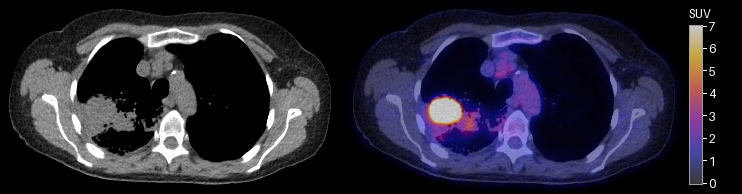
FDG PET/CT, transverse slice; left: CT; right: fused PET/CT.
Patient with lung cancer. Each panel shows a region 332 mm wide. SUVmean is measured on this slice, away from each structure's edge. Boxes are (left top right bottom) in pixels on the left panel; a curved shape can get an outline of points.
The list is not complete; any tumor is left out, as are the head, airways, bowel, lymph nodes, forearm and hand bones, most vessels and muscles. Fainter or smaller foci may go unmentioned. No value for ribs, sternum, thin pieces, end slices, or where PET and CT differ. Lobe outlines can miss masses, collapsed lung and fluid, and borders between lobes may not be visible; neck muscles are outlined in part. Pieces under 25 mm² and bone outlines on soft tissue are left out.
Chest.
| Structure | Location | Uptake |
|---|---|---|
| left lower lobe | (187 129 244 160) | - |
| left upper lobe | (167 33 268 151) | SUVmean about 0.3 |
| right upper lobe | (78 38 160 154) | SUVmean about 0.5 |
| aorta | (172 76 197 115) | SUVmean about 2.0 |
| left deep back muscles | (172 156 196 172) | SUVmean about 0.9 |
| right deep back muscles | (141 153 165 170) | SUVmean about 1.0 |
| left scapula | (251 108 300 170) | - |
| right scapula | outline 44,95 51,95 56,99 61,128 66,137 75,145 81,157 90,163 89,165 78,159 75,148 64,137 59,128 55,108 43,98 | - |
| sternum | (147 29 197 46) | - |
| vertebra | (153 113 187 161) | SUVmean about 2.0 |
| right ribs | (87 38 110 62) and (70 83 75 100) and (73 116 79 133) and (87 145 102 157) | - |
| left ribs | (222 30 242 41) and (266 76 272 95) and (266 111 273 128) and (242 147 258 161) | - |
A focus of increased uptake lies in the chest, right of the midline, next to the right upper lobe, at (83 97 118 125); peak over SUV 7, where the scale ends. There is a focus of increased uptake in the chest, right of the midline (peak SUV 4.2 in this picture), at (123 118 128 129).